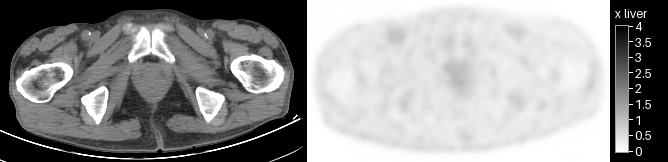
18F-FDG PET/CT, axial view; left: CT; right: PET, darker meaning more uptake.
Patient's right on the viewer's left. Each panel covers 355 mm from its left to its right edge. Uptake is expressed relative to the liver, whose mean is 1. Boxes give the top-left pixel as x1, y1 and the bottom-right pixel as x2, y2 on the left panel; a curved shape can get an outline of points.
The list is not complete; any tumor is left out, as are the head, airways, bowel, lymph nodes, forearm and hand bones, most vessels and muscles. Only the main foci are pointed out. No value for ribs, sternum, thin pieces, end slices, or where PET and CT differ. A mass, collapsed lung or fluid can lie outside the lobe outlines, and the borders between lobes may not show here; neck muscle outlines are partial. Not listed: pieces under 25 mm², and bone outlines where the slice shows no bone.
Pelvis.
Right femoral artery at x1=82 y1=31 x2=89 y2=38. The left gluteus maximus is at x1=170 y1=96 x2=280 y2=132, mean uptake 0.4 times the liver's. The right gluteus maximus is at x1=19 y1=103 x2=138 y2=140, mean uptake 0.4 times the liver's. The left iliopsoas is at x1=226 y1=41 x2=244 y2=53. The right iliopsoas is at x1=54 y1=42 x2=75 y2=58, mean uptake 0.4 times the liver's. Left ischium, x1=196 y1=87 x2=224 y2=121, mean uptake 0.6 times the liver's. Left pubic bone, x1=152 y1=27 x2=174 y2=64, mean uptake 0.6 times the liver's. Right ischium, x1=81 y1=87 x2=107 y2=122, mean uptake 0.6 times the liver's. Right pubic bone, x1=128 y1=27 x2=149 y2=61, mean uptake 0.7 times the liver's. Left femur, x1=231 y1=54 x2=283 y2=93, mean uptake 0.3 times the liver's. The right femur is at x1=16 y1=62 x2=73 y2=102, mean uptake 0.3 times the liver's.